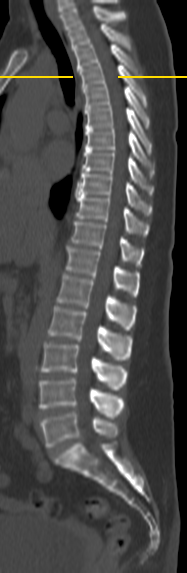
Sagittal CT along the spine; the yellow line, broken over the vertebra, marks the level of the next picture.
The slice is at T4.
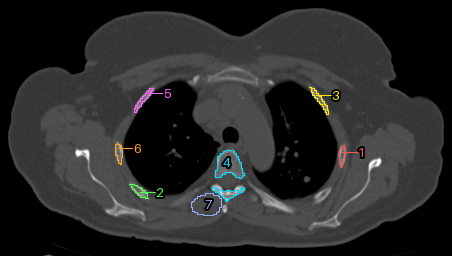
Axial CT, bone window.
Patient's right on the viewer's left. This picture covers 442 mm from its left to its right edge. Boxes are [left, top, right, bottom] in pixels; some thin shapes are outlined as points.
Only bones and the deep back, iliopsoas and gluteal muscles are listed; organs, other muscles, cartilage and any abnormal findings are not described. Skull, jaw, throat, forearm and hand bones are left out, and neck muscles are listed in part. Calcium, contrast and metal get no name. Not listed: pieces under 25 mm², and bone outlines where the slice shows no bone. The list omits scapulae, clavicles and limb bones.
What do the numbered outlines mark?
1: left rib 3
2: right rib 4
3: left rib 2
4: T4
5: right rib 2
6: right rib 3
7: right paraspinal muscles
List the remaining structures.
Part of T5: [212, 184, 221, 189] and [235, 185, 242, 189]
Left rib 4: [312, 188, 330, 203]
Left rib 5: [253, 186, 291, 211]
Right rib 5: [175, 197, 188, 203]
Sternum: [208, 66, 258, 85]
Left paraspinal muscles: [231, 195, 262, 217]